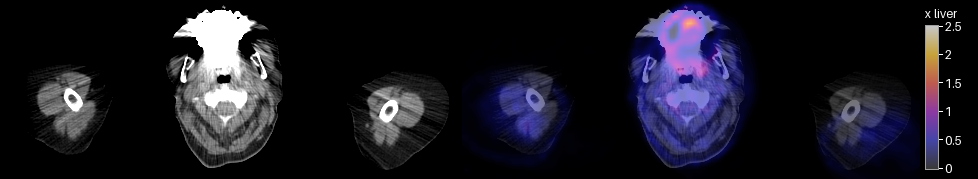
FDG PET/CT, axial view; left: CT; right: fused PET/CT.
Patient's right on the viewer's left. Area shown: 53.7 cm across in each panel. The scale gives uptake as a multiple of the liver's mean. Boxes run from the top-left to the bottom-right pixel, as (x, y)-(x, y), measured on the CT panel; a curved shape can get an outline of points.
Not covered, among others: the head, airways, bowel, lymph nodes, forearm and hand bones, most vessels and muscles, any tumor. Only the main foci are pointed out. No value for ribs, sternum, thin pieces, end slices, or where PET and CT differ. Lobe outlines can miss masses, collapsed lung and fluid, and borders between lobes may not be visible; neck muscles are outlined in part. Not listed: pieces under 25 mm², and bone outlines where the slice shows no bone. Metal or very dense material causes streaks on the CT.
Level of the upper cervical spine.
| Structure | Location | Uptake |
|---|---|---|
| left humerus | (380, 100)-(397, 121) | about 0.1 x liver |
| right humerus | (64, 89)-(81, 110) | about 0.3 x liver |
| cervical vertebrae (parts of two levels) | (214, 89)-(241, 107) and (240, 90)-(246, 104) and (204, 92)-(214, 105) | - |
A focus of increased uptake lies at the level of the upper neck, over 4 cm in front of the spine, near the midline, at (222, 19)-(232, 27); up to 1.7 x liver.